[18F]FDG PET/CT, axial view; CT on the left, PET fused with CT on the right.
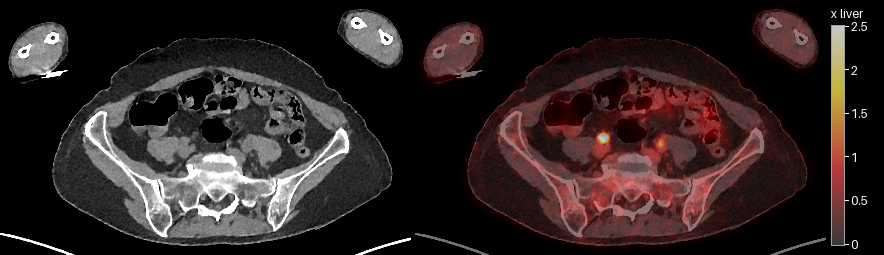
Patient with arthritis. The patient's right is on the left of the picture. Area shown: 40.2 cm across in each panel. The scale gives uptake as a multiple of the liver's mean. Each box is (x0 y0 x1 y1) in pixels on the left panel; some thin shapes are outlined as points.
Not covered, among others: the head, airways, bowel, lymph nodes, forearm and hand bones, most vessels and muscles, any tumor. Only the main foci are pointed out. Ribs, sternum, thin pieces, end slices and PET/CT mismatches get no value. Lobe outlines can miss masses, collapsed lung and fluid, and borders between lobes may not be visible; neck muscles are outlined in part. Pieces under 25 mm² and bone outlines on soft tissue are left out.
The slice passes through the pelvis.
Structures:
- Left iliac artery: (242 140 250 151)
- Right iliac artery: (180 137 189 143)
- Left iliac vein: (228 147 246 162)
- Right iliac vein: (179 144 190 157)
- Left deep back muscles: (222 212 264 234); mean uptake 0.3 times the liver's
- Right deep back muscles: (174 217 212 236); mean uptake 0.3 times the liver's
- Right gluteus maximus: (122 198 144 223)
- Left gluteus medius: outline 337,155 341,155 338,165 301,202 294,205 294,195 300,184; mean uptake 0.2 times the liver's
- Right gluteus medius: outline 88,143 135,186 142,205 137,205 90,159 85,149; mean uptake 0.3 times the liver's
- Left psoas: (251 137 279 162); mean uptake 0.2 times the liver's
- Left iliacus: (280 160 312 176)
- Right psoas: (150 138 178 160); mean uptake 0.3 times the liver's
- Right iliacus: outline 119,150 133,160 149,166 155,170 155,174 147,176 140,173 120,157
- Left ilium: outline 338,126 348,134 348,151 338,153 309,172 294,189 282,225 276,231 272,230 267,222 267,208 277,191 278,180 308,168 332,141; mean uptake 0.5 times the liver's
- Right ilium: outline 102,108 107,109 105,135 114,153 132,171 157,180 160,199 170,208 173,219 165,237 155,233 149,224 142,194 128,174 86,133 89,117; mean uptake 0.4 times the liver's
- Sacrum: (158 165 276 221); mean uptake 0.5 times the liver's
- Vertebra: (212 156 231 161)
Further areas of uptake in the abdomen or pelvis: (184 133 192 141); peak over 2.5 x liver, where the scale ends.